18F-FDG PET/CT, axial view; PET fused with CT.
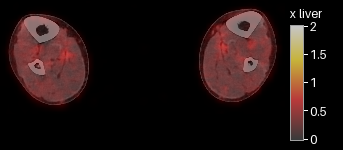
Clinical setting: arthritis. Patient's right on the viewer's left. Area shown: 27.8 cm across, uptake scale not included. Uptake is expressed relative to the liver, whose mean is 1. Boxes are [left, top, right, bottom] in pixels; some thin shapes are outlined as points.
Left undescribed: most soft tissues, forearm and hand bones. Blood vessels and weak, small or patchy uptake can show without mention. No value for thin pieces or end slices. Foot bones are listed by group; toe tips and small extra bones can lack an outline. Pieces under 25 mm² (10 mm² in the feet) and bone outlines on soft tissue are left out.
Lower legs.
[{"structure": "left fibula", "location": "[243, 56, 257, 72]"}, {"structure": "right fibula", "location": "[28, 59, 44, 74]"}, {"structure": "left tibia", "location": "[226, 10, 262, 37]", "uptake": "about 0.1 x liver"}, {"structure": "right tibia", "location": "[23, 15, 58, 41]", "uptake": "about 0.1 x liver"}]